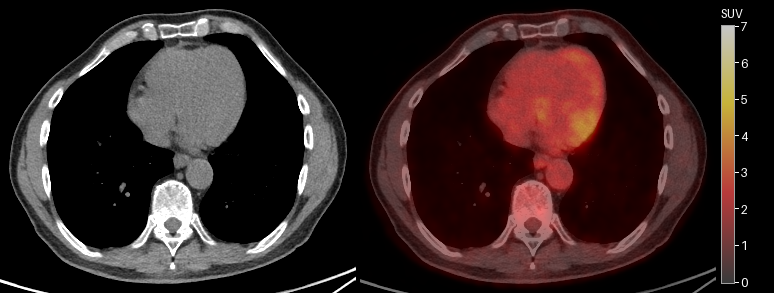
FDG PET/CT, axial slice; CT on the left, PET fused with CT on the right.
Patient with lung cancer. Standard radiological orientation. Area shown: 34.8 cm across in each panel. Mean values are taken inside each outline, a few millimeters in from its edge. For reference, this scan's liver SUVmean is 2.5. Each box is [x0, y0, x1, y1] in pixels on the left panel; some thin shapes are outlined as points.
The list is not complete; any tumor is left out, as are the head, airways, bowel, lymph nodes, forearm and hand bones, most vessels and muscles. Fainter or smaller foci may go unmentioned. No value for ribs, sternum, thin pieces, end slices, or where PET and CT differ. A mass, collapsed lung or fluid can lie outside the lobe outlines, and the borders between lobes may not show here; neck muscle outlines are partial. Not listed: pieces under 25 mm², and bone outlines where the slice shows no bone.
The slice passes through the chest.
Left lower lobe, [200, 82, 302, 243], SUVmean 0.6, well below the liver. Right lower lobe [48, 113, 173, 246]: SUVmean 0.6, well below the liver. Right middle lobe [52, 41, 161, 120]: SUVmean 0.4, well below the liver. Left upper lobe, outline 220,33 249,39 285,81 273,84 248,101 246,72 239,55 227,44 206,38, SUVmean 0.4, well below the liver. Myocardium outline 216,45 230,49 239,59 246,79 246,104 233,135 221,144 210,146 203,141 225,129 237,106 239,80 230,57 213,52 204,59 196,94 182,123 177,107 194,62 207,48: SUVmean 2.8, similar to the liver. Left atrium at [182, 125, 201, 144]. Right atrium, [125, 91, 175, 146], SUVmean 2.1, below the liver. Left ventricle [183, 53, 238, 140]: SUVmean 2.5, similar to the liver. The right ventricle is at [144, 47, 206, 111], SUVmean 2.1, below the liver. Aorta, [185, 159, 213, 189], SUVmean 2.1, below the liver. Inferior vena cava at [160, 137, 168, 146]. Left deep back muscles, [177, 243, 228, 268], SUVmean 0.8. Right deep back muscles [128, 243, 168, 268]: SUVmean 0.8. Sternum at [159, 22, 198, 37]. Vertebrae (parts of two levels), [153, 181, 192, 233] and [155, 233, 189, 254], SUVmean 1.9. The right ribs are at [79, 52, 105, 77] and [49, 90, 61, 108] and [40, 122, 48, 146] and [42, 168, 50, 197] and [133, 216, 154, 247] and outline 59,224 90,251 99,253 101,256 90,256 80,251 62,233. Left ribs: [259, 47, 285, 76] and [298, 96, 308, 114] and [304, 127, 312, 149] and [297, 167, 306, 194] and [191, 214, 213, 243] and outline 283,223 285,227 271,244 258,252 247,252.